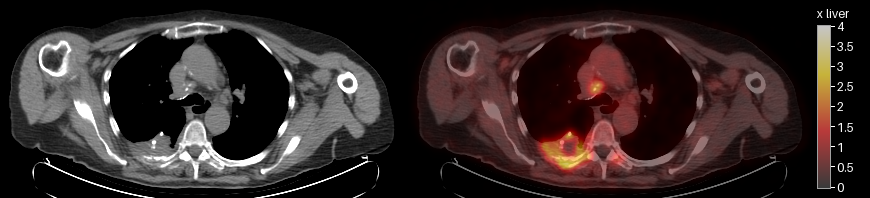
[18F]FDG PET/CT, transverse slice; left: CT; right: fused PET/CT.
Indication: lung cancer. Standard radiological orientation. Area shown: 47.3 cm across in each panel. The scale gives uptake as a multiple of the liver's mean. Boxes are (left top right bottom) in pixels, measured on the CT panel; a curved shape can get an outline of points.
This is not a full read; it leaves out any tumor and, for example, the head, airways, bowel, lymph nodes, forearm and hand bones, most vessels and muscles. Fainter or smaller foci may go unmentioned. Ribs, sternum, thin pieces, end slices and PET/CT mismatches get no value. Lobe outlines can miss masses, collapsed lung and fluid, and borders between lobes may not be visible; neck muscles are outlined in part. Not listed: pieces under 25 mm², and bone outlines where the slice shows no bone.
The slice passes through the chest.
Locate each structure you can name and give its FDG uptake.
Outlined structures:
Left lower lobe: (213 133 268 159); mean uptake 0.2 times the liver's
Right lower lobe: (162 114 184 134)
Left upper lobe: (206 31 287 141); mean uptake 0.2 times the liver's
Right upper lobe: (109 37 191 139) and (170 111 181 118) and (164 107 169 112); mean uptake 0.2 times the liver's
Aorta: (182 45 216 82) and (205 105 230 135); mean uptake 0.8 times the liver's
Left deep back muscles: (200 163 220 176)
Right deep back muscles: (168 162 192 177); mean uptake 0.7 times the liver's
Left humerus: (337 72 356 92); mean uptake 0.2 times the liver's
Right humerus: (39 41 70 76); mean uptake 0.3 times the liver's
Left scapula: outline 294,136 298,136 299,138 295,147 276,165 265,172 262,172 262,169 274,165 279,160
Right scapula: outline 76,100 84,101 87,104 100,137 108,148 125,163 114,159 108,152 91,121 79,112
Sternum: (174 22 222 36)
Vertebrae (parts of two levels): (182 121 207 146) and (199 151 222 169) and (181 152 190 159) and (192 162 197 178) and (170 164 176 167); mean uptake 0.8 times the liver's
Right ribs: (120 38 137 57) and (103 67 109 81) and (104 88 108 105) and (108 114 118 136) and outline 179,147 178,152 162,166 142,162 130,155 130,152 133,151 145,157 169,157
Left ribs: (258 39 270 52) and (285 70 291 82) and (289 96 293 108) and (278 121 287 136) and outline 209,144 223,158 235,161 248,159 262,152 266,153 260,160 253,163 226,165 212,157 207,149
An area of increased uptake lies in the chest, right of the midline, next to a right rib and the right deep back muscles, covering (132 131 183 170); peak uptake 3.0 times the liver's mean. Focal uptake in the chest, near the midline, next to the aorta, at (181 79 195 94): peak uptake 2.4 times the liver's mean. There is a focus of increased uptake in the chest, right of the midline, next to the spine and the right lower lobe (peak uptake 1.5 times the liver's mean), at (179 134 183 139). At the edge of a vertebra, degenerative change or muscle can take up FDG; infection, inflammation or a tumor can look the same.